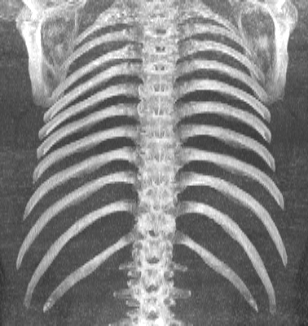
Thick-slab coronal CT projection of the posterior ribs.
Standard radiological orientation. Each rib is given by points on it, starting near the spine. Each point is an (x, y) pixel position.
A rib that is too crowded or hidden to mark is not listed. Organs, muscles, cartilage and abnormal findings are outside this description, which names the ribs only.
Right rib 1: (125, 9) (105, 14)
Right rib 2: (127, 20) (107, 23) (87, 31)
Right rib 3: (129, 35) (109, 37) (88, 45)
Right rib 4: (129, 53) (110, 57) (88, 67)
Right rib 5: (130, 69) (109, 73) (87, 86)
Right rib 6: (129, 89) (108, 93) (87, 104)
Right rib 7: (128, 109) (108, 112) (87, 122)
Right rib 8: (128, 131) (107, 134) (87, 143)
Right rib 9: (128, 153) (107, 157) (86, 166)
Right rib 10: (128, 176) (107, 179) (85, 190)
Right rib 11: (126, 204) (105, 210) (83, 222)
Right rib 12: (123, 241) (102, 257) (80, 272)
Left rib 1: (184, 7) (204, 6)
Left rib 2: (185, 16) (228, 24)
Left rib 3: (188, 31) (208, 28) (229, 34)
Left rib 4: (189, 49) (209, 46) (230, 52)
Left rib 5: (188, 66) (209, 65) (230, 70)
Left rib 6: (187, 86) (208, 84) (229, 91)
Left rib 7: (187, 109) (208, 107) (228, 111)
Left rib 8: (187, 130) (207, 130) (228, 136)
Left rib 9: (186, 153) (207, 156) (228, 163)
Left rib 10: (186, 178) (207, 180) (227, 189)
Left rib 11: (184, 207) (205, 209) (225, 222)
Left rib 12: (182, 238) (202, 252) (222, 268)